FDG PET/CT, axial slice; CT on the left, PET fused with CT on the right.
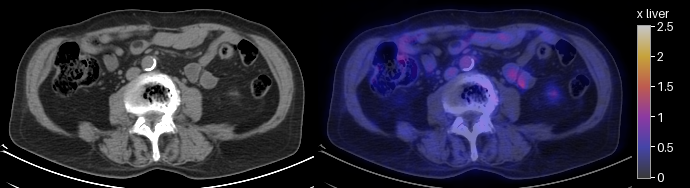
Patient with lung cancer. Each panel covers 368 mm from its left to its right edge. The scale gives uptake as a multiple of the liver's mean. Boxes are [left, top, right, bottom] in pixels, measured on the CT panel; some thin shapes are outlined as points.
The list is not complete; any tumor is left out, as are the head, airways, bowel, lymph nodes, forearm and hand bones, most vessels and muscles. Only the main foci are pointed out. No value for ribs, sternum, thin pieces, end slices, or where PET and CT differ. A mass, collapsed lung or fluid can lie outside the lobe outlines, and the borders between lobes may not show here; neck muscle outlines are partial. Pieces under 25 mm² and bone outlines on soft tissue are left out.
Abdominal level.
On this slice:
- Left kidney: [230, 91, 237, 95]
- Aorta: [141, 56, 156, 70]
- Inferior vena cava: [125, 67, 140, 79]
- Left deep back muscles: [162, 128, 208, 163]; mean uptake 0.3 times the liver's
- Right deep back muscles: [102, 136, 149, 166]; mean uptake 0.4 times the liver's
- Left psoas: [180, 86, 200, 118]; mean uptake 0.3 times the liver's
- Right psoas: [110, 91, 126, 124]; mean uptake 0.3 times the liver's
- Vertebrae (parts of two levels): outline 157,75 166,76 171,81 178,97 178,104 171,114 174,132 162,120 165,114 163,111 140,109 151,105 154,100 159,103 170,100 167,87 160,83 143,81 and [126, 103, 142, 112] and [130, 117, 144, 132] and outline 159,123 163,123 168,131 162,132 157,137 158,158 154,160 151,140 138,131 145,125 153,133